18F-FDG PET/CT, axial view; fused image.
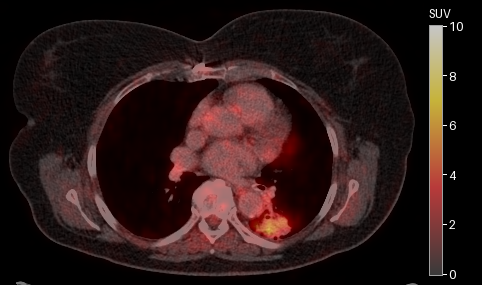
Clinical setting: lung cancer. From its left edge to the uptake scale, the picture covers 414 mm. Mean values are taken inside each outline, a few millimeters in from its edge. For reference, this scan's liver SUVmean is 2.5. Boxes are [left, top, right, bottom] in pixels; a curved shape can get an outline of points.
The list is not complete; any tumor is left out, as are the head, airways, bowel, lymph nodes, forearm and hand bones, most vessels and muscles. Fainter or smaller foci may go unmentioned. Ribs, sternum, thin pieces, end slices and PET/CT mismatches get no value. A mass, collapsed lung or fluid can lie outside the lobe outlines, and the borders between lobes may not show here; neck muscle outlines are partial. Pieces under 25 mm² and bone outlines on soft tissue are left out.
The slice passes through the chest.
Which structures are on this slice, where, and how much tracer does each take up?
Left lower lobe: outline 277,192 309,209 317,210 316,214 310,222 303,215 290,217 292,214 291,204 285,199 278,199. The right lower lobe is at [104, 175, 203, 237], SUVmean 0.6, well below the liver. The right middle lobe is at [97, 118, 183, 185], SUVmean 0.4, well below the liver. Left upper lobe [260, 78, 331, 209]: SUVmean 0.7, well below the liver. The right upper lobe is at outline 204,80 216,83 197,101 182,125 164,126 150,119 129,117 109,129 98,149 110,113 132,90 155,81 190,84 and [98, 167, 119, 189], SUVmean 0.5, well below the liver. Myocardium, [255, 115, 286, 148], SUVmean 1.6, below the liver. The left atrium is at [203, 141, 257, 175], SUVmean 1.8, below the liver. The right atrium is at [189, 101, 206, 126]. Right ventricle, [226, 84, 274, 123], SUVmean 1.6, below the liver. The aorta is at [203, 106, 239, 135] and [238, 192, 263, 217], SUVmean 2.0, below the liver. Pulmonary artery at [174, 161, 190, 172]. The left deep back muscles are at [217, 235, 254, 257], SUVmean 1.3. Right deep back muscles, [174, 233, 208, 254], SUVmean 1.8. Left scapula at [331, 180, 358, 220]. The right scapula is at [66, 189, 98, 228]. Sternum: [194, 66, 225, 79]. The vertebrae (parts of two levels) are at [195, 183, 230, 203] and [198, 195, 231, 216] and [220, 215, 226, 228] and [200, 220, 206, 226] and [200, 226, 226, 242]. Right ribs at [113, 78, 145, 106] and [87, 145, 95, 177] and [97, 196, 116, 229] and outline 193,207 198,213 198,219 191,227 175,240 164,244 158,243 181,229 190,220. Left ribs: [271, 72, 297, 89] and [328, 126, 337, 156] and [317, 184, 336, 220] and outline 234,208 237,219 248,231 277,245 269,247 247,241 229,221 229,214.
Focal uptake in the chest, left of the midline, next to a left rib and the aorta, at [252, 210, 290, 236]: peak SUV 6.2 in this picture. Focal uptake in the chest, left of the midline, next to the aorta, at [266, 195, 269, 203]: peak SUV 3.7 in this picture.